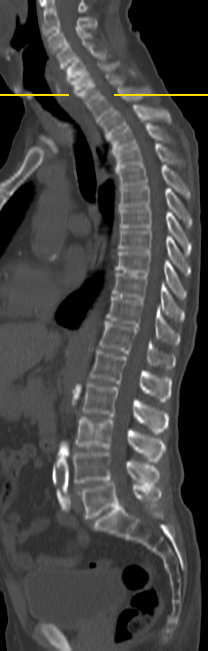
Sagittal CT along the spine; the yellow line, broken over the vertebra, marks the level of the next picture.
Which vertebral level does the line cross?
The line crosses the C7 vertebral body.
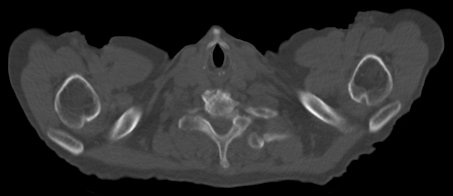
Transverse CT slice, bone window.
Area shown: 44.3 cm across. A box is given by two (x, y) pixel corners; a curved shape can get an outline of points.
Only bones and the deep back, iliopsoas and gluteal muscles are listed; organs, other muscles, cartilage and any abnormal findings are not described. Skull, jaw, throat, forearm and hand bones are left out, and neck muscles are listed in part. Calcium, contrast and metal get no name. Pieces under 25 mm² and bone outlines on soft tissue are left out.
On this slice:
- C7: (202, 90)-(238, 115)
- Part of T1: outline (234, 113) (253, 117) (253, 121) (227, 145) (227, 167) (220, 164) (219, 147) (207, 133) (177, 126) (184, 116) (199, 116) (223, 136) (233, 126) (228, 116)
- Part of T2: (248, 133)-(262, 147)
- Left rib 1: (245, 107)-(276, 118)
- Left rib 2: (260, 134)-(285, 142)
- Left clavicle: (298, 91)-(347, 129)
- Right clavicle: (106, 107)-(141, 141)
- Left humerus: (347, 53)-(392, 107)
- Right humerus: (55, 73)-(101, 129)
- Left scapula: (369, 102)-(400, 132)
- Right scapula: (49, 129)-(82, 155)
- Left paraspinal muscles: (230, 139)-(257, 167)
- Right paraspinal muscles: (184, 134)-(215, 164)